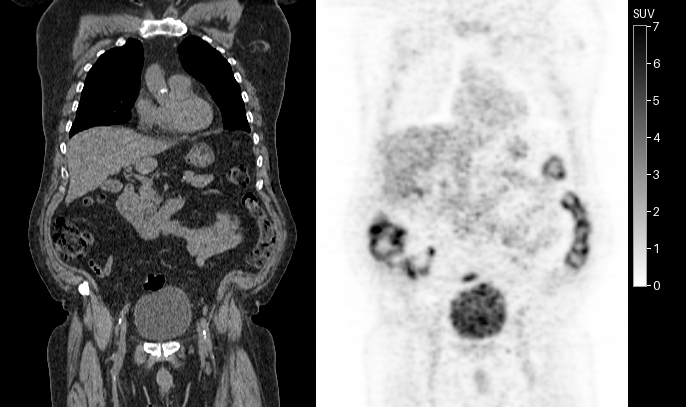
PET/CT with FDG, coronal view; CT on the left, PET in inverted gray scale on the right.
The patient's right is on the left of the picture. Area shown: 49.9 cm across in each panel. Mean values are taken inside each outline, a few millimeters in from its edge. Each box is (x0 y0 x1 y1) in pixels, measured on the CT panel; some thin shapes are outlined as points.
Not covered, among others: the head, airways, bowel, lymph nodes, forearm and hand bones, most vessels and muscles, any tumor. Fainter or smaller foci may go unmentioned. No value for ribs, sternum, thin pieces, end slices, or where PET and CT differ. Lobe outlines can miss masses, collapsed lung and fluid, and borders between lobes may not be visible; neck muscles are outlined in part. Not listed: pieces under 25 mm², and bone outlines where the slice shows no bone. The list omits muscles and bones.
The plane lies in the middle of the trunk.
| Structure | Location | Uptake |
|---|---|---|
| urinary bladder | (134 283 189 338) | peak SUV 7.0 in this picture |
| gallbladder | (100 178 118 190) | SUVmean 1.6 |
| liver | (65 128 174 202) | SUVmean 2.1 |
| left lower lobe | (224 120 249 132) | - |
| right middle lobe | (69 92 137 136) | SUVmean 0.3 |
| left upper lobe | (178 36 246 123) | SUVmean 0.4 |
| right upper lobe | (82 39 142 95) | SUVmean 0.4 |
| pancreas | (139 184 159 213) and (183 171 213 187) | SUVmean 1.8 |
| stomach | (185 143 213 166) | SUVmean 1.7 |
| myocardium | (169 94 213 132) | SUVmean 1.3 |
| right atrium | (132 88 158 132) | SUVmean 1.2 |
| left ventricle | (181 101 208 127) | SUVmean 1.3 |
| right ventricle | (158 107 173 130) | SUVmean 1.4 |
| aorta | (144 64 165 102) | SUVmean 1.5 |
| left external iliac or femoral artery | (200 317 211 350) | - |
| right iliac or femoral artery | (115 304 128 333) | - |
| left external iliac or femoral vein | (197 324 205 352) | - |
| right external iliac or femoral vein | (118 317 126 357) | SUVmean 1.2 |
| portal and splenic vein | outline 126,165 130,165 132,173 142,174 143,176 150,178 152,180 151,185 141,183 140,180 136,179 132,173 127,172 124,168 | SUVmean 1.9 |
| junction of the right ventricular outflow tract and the main pulmonary artery | (168 75 190 98) | SUVmean 1.2 |
There is increased uptake outside the named organs at (53 219 89 260), (246 195 267 217), (256 233 271 256), (88 261 98 278) and (260 218 271 228) (brightest of these: peak above SUV 7, the top of the scale). Uptake is also increased at (147 274 159 280) (peak SUV 6.3 in this picture).